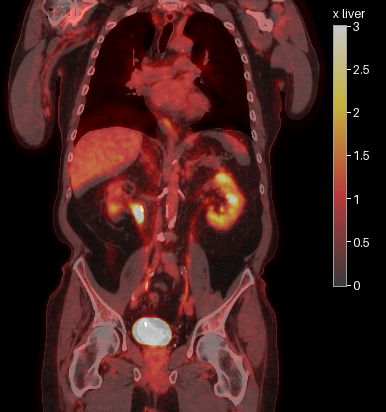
18F-FDG PET/CT, coronal slice; fused image.
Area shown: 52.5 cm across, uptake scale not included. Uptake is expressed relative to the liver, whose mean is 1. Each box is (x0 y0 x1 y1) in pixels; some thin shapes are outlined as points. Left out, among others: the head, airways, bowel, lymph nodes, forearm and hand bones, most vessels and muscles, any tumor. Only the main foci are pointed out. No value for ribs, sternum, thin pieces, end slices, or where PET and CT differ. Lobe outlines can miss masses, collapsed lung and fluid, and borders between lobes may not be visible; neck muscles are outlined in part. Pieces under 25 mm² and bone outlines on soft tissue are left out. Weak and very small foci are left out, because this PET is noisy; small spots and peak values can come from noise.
The plane lies in the middle of the trunk.
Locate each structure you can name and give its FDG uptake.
[{"structure": "left adrenal", "location": "(185 164 195 178)"}, {"structure": "right adrenal", "location": "(138 148 152 165)"}, {"structure": "bladder", "location": "(138 321 163 342)", "uptake": "peak above the display maximum of 3 x liver"}, {"structure": "left kidney", "location": "(202 173 243 229)", "uptake": "about 1.8 x liver"}, {"structure": "right kidney", "location": "(107 179 134 220)", "uptake": "about 1.2 x liver"}, {"structure": "liver", "location": "(71 128 141 197)", "uptake": "mean uptake on this slice 1.1 times the whole liver's mean"}, {"structure": "lower lobe of the left lung", "location": "(190 94 250 137)", "uptake": "about 0.2 x liver"}, {"structure": "lower lobe of the right lung", "location": "(74 97 155 143)", "uptake": "about 0.4 x liver"}, {"structure": "middle lobe of the right lung", "location": "(86 81 140 103)", "uptake": "about 0.2 x liver"}, {"structure": "upper lobe of the left lung", "location": "(184 13 245 97)", "uptake": "about 0.3 x liver"}, {"structure": "upper lobe of the right lung", "location": "(90 13 154 86)", "uptake": "about 0.3 x liver"}, {"structure": "pancreas", "location": "(206 157 223 171)", "uptake": "about 0.6 x liver"}, {"structure": "spleen", "location": "outline 208,130 224,132 240,142 249,157 247,165 237,163 235,155 231,151 225,150 220,141 202,134"}, {"structure": "stomach with its contents", "location": "(186 142 189 147)"}, {"structure": "heart muscle", "location": "(187 94 207 118)", "uptake": "about 0.8 x liver"}, {"structure": "left atrium", "location": "(149 81 184 109)", "uptake": "about 1.0 x liver"}, {"structure": "aorta", "location": "(166 133 178 223) and (170 37 192 50)", "uptake": "about 1.0 x liver"}, {"structure": "left iliac artery", "location": "(180 265 187 279) and (189 295 193 301)"}, {"structure": "right iliac artery", "location": "outline 149,268 154,268 154,273 148,277 146,288 143,288 139,294 132,298 132,295 138,288 139,284 147,281"}, {"structure": "left iliac vein", "location": "(165 262 179 283) and (184 301 192 314)", "uptake": "about 0.9 x liver"}, {"structure": "right common iliac vein", "location": "(150 255 159 267)"}, {"structure": "right iliac vein", "location": "(131 296 137 307)"}, {"structure": "IVC", "location": "(155 210 160 231)"}, {"structure": "portal or splenic vein", "location": "(198 155 208 165)"}, {"structure": "pulmonary artery", "location": "(135 66 171 83) and (175 59 192 69)", "uptake": "about 0.9 x liver"}, {"structure": "left gluteus medius", "location": "(238 286 262 345)", "uptake": "about 0.5 x liver"}, {"structure": "right gluteus medius", "location": "(60 273 80 345)", "uptake": "about 0.5 x liver"}, {"structure": "left gluteus minimus", "location": "(227 299 239 346)", "uptake": "about 0.3 x liver"}, {"structure": "right gluteus minimus", "location": "outline 81,286 84,286 90,296 92,311 89,324 77,341 74,341 85,311", "uptake": "about 0.4 x liver"}, {"structure": "left iliopsoas muscle", "location": "(188 240 239 316)", "uptake": "about 0.4 x liver"}, {"structure": "right iliopsoas muscle", "location": "outline 145,246 149,246 148,260 137,288 121,310 116,311 93,288 90,276 103,289 107,289 108,292 116,292 120,286 124,268 133,252", "uptake": "about 0.4 x liver"}, {"structure": "left iliac bone and acetabulum", "location": "outline 245,268 250,271 254,282 237,296 227,312 224,320 224,338 208,336 197,344 196,342 189,358 187,352 198,321 224,304 234,294", "uptake": "about 0.6 x liver"}, {"structure": "left ischiopubic ramus and ischium", "location": "(169 369 177 383)"}, {"structure": "right iliac bone and acetabulum", "location": "outline 80,257 83,258 88,281 96,294 119,315 125,328 125,351 122,349 122,342 119,342 112,332 109,330 95,330 93,327 95,311 91,296 73,267 74,262", "uptake": "about 0.5 x liver"}, {"structure": "right ischiopubic ramus", "location": "(133 368 140 380)"}, {"structure": "left femur", "location": "(196 334 248 405)", "uptake": "about 0.3 x liver"}, {"structure": "right femur", "location": "(69 327 119 396)", "uptake": "about 0.3 x liver"}, {"structure": "right humerus", "location": "(43 0 74 25)", "uptake": "about 0.4 x liver"}, {"structure": "left scapula", "location": "(246 9 272 31) and (272 0 283 0)", "uptake": "about 0.7 x liver"}, {"structure": "right scapula", "location": "(71 0 96 25)", "uptake": "about 0.8 x liver"}, {"structure": "vertebrae (parts of two levels)", "location": "(159 0 178 2) and (162 3 177 11)"}, {"structure": "right ribs", "location": "(126 7 137 15) and (106 22 115 28) and (97 35 103 42) and (91 48 98 56) and (88 66 93 74) and (82 84 88 94) and (78 104 83 113) and (71 129 76 138) and (68 152 72 160) and (67 188 70 197)"}, {"structure": "left ribs", "location": "(199 3 213 12) and (224 22 233 28) and (235 38 241 46) and (242 54 247 62) and (244 70 248 80) and (247 91 252 100) and (249 110 254 119) and (252 130 256 140) and (257 154 260 162) and (260 185 263 193)"}]
On PET there is increased uptake at (132 318 171 345), in or next to the bladder (peak above the display maximum of 3 x liver). On PET there is increased uptake at (211 214 222 222), (217 174 228 182) and (226 194 237 204), in or next to the left kidney (highest among them: peak above the display maximum of 3 x liver). The bladder's area of uptake on PET is larger than its outline on the CT.
There is also increased uptake at (132 204 142 222) (peak above the display maximum of 3 x liver).